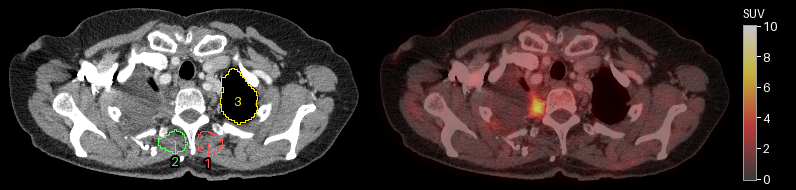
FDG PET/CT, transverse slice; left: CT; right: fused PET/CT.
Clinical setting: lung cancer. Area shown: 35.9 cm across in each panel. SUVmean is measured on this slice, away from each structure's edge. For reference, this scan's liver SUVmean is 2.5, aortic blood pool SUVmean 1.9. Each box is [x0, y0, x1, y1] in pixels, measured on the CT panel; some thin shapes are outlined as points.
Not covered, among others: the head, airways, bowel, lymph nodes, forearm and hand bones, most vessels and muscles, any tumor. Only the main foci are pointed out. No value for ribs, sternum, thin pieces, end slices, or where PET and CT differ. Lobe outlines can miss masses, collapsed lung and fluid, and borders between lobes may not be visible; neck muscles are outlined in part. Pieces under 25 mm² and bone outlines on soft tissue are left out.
Level of the thoracic inlet.
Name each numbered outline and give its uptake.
1: left deep back muscles, SUVmean 0.9
2: right deep back muscles, SUVmean 0.8
3: left upper lobe, SUVmean 0.5, well below the liver
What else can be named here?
Left clavicle: [193, 34, 226, 55]; SUVmean 1.4
Right clavicle: [148, 30, 177, 53]; SUVmean 1.6
Left scapula: outline 310,103 315,108 300,121 295,156 287,158 290,142 286,138 266,141 289,126 301,105; SUVmean 1.1
Right scapula: outline 61,92 70,93 78,109 105,135 106,139 93,131 84,131 79,138 84,156 77,155 70,142 73,123 52,106; SUVmean 1.2
Sternum: [174, 33, 194, 42]
Vertebrae (parts of two levels): [175, 89, 205, 113] and outline 174,117 180,118 188,125 193,125 200,117 208,118 207,122 200,125 194,132 194,153 191,153 189,138 183,128 172,124 and [212, 123, 222, 134] and [158, 128, 167, 136]; SUVmean 2.1
Right ribs: [118, 49, 137, 79] and [108, 106, 119, 119] and [135, 129, 154, 140]
Left ribs: [240, 63, 257, 85] and [258, 105, 270, 120] and [222, 123, 253, 137]
Focal uptake in the lower neck or upper chest, right of the midline, next to the spine, at [158, 94, 174, 116]: peak SUV 8.2 in this picture.